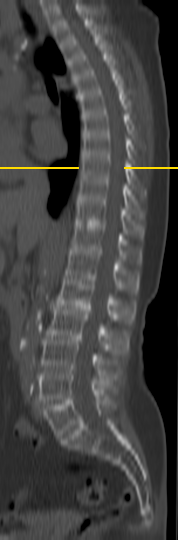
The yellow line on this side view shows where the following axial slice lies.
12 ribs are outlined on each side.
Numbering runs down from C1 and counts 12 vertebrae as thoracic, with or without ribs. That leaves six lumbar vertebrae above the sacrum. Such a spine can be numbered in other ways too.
Level: T9.
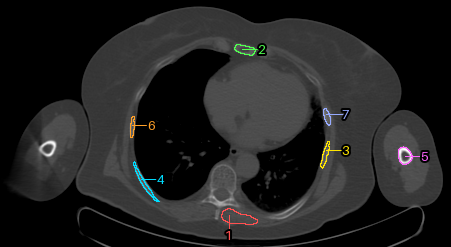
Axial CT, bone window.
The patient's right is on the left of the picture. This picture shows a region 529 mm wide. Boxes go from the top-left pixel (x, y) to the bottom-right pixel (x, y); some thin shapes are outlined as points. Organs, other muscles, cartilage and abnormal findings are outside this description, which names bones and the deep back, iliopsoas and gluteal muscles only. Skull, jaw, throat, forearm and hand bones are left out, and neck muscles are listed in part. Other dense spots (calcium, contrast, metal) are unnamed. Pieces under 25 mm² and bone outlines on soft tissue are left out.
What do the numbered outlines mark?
1: left deep back muscles
2: sternum
3: left 8th rib
4: right 9th rib
5: left humerus
6: right 8th rib
7: left 7th rib
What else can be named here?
Part of T8: (215, 209) to (219, 219)
T9 vertebra: (198, 165) to (242, 211)
Left 6th rib: (306, 73) to (318, 85)
Left 9th rib: outline (308, 192) (310, 192) (310, 195) (291, 214) (279, 219) (266, 217) (288, 210) (297, 204)
Right 6th rib: (156, 54) to (177, 68)
Right 7th rib: (135, 84) to (145, 101)
Right humerus: (38, 139) to (56, 156)
Right deep back muscles: (178, 205) to (214, 218)